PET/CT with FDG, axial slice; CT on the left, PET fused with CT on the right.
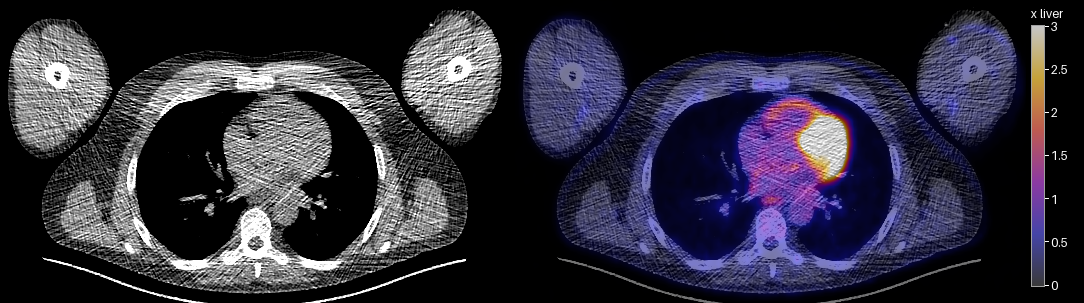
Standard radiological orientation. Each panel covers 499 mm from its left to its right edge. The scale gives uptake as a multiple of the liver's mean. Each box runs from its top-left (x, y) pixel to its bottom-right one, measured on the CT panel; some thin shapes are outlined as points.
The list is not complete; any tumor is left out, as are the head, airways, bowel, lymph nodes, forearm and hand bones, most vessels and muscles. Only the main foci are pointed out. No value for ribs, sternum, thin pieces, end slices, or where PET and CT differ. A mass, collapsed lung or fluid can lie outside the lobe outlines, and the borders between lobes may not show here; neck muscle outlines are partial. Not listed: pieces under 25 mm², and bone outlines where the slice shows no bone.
Thoracic level.
Left lower lobe, (284, 187) to (371, 260), mean uptake 0.3 times the liver's. Right lower lobe (137, 178) to (247, 260): mean uptake 0.3 times the liver's. Right middle lobe (137, 93) to (254, 186): mean uptake 0.2 times the liver's. The left upper lobe is at (294, 92) to (377, 206), mean uptake 0.3 times the liver's. Myocardium, (282, 119) to (332, 178), above 3 times the liver's mean, the top of the scale. The left atrium is at (239, 163) to (293, 196), mean uptake 1.0 times the liver's. Right atrium, (222, 127) to (250, 169), mean uptake 0.9 times the liver's. Left ventricle, (279, 134) to (319, 167), above 3 times the liver's mean, the top of the scale. The right ventricle is at (248, 97) to (313, 141), mean uptake 1.4 times the liver's. Aorta, (274, 202) to (297, 226) and (251, 139) to (273, 161), mean uptake 0.9 times the liver's. The left deep back muscles are at (262, 259) to (299, 279), mean uptake 0.3 times the liver's. The right deep back muscles are at (213, 257) to (252, 279), mean uptake 0.3 times the liver's. The left humerus is at (447, 56) to (471, 81), mean uptake 0.3 times the liver's. Right humerus (45, 62) to (69, 88): mean uptake 0.2 times the liver's. Left scapula at (381, 242) to (388, 251). Right scapula: (126, 244) to (133, 252). The sternum is at (236, 75) to (274, 88). Vertebrae (parts of two levels), (223, 208) to (287, 264) and (254, 262) to (259, 275), mean uptake 0.8 times the liver's. Right ribs at (160, 97) to (178, 115) and (126, 159) to (136, 190) and (134, 219) to (150, 246) and outline (224, 252) (226, 252) (221, 259) (196, 269) (180, 269) (174, 264) (179, 260) (212, 260) (218, 258). Left ribs at (331, 94) to (347, 106) and (374, 147) to (384, 178) and (362, 210) to (379, 243) and (297, 257) to (335, 269).